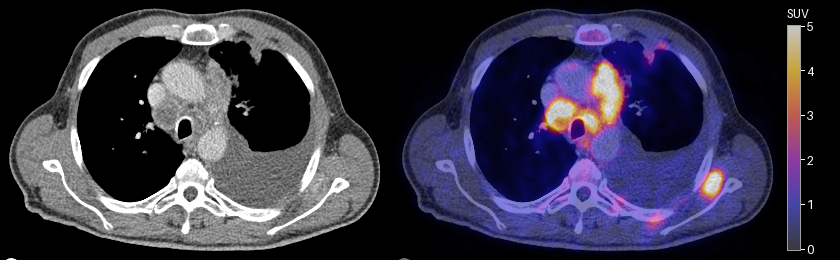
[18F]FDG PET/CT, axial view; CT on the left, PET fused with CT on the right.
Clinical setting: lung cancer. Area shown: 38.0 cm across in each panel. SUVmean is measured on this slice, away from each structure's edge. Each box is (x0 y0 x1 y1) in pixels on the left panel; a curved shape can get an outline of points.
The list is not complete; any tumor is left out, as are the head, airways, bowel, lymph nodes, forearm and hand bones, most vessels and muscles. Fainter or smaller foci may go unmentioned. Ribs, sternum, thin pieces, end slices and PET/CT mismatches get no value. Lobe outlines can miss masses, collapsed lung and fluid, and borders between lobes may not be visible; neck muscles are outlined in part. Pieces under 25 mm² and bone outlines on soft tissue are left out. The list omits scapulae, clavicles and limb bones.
The slice passes through the chest.
| Structure | Location | Uptake |
|---|---|---|
| left upper lobe | (211 42 308 151) | SUVmean 0.5 |
| right upper lobe | (78 38 182 200) | SUVmean 0.4 |
| aorta | (163 62 205 101) and (197 127 227 160) | SUVmean 1.0 |
| left deep back muscles | (192 209 222 232) | SUVmean 0.8 |
| right deep back muscles | (152 207 182 228) | SUVmean 0.7 |
| sternum | (182 25 218 44) | - |
| vertebrae (parts of two levels) | (176 160 206 179) and outline 186,183 202,186 203,196 222,207 223,216 202,205 187,210 180,203 173,203 156,213 156,204 174,195 178,186 and (181 220 188 233) | SUVmean 1.2 |
| right ribs | (78 58 97 89) and (72 130 80 168) and outline 173,178 175,188 163,195 148,212 115,211 101,200 102,196 121,203 142,201 162,190 | - |
| left ribs | (288 56 313 92) and (300 150 318 191) and outline 211,180 219,193 246,209 274,210 276,214 265,220 229,214 207,193 206,185 | - |
Increased uptake in the chest, near the midline, next to the left upper lobe and the aorta covers (149 61 230 133) (peak above SUV 5, the top of the scale). There is a focus of increased uptake in the chest, left of the midline, next to a left rib (peak above SUV 5, the top of the scale), at (307 169 330 198).